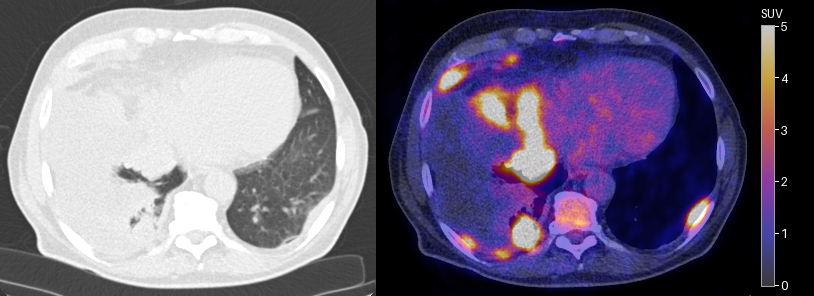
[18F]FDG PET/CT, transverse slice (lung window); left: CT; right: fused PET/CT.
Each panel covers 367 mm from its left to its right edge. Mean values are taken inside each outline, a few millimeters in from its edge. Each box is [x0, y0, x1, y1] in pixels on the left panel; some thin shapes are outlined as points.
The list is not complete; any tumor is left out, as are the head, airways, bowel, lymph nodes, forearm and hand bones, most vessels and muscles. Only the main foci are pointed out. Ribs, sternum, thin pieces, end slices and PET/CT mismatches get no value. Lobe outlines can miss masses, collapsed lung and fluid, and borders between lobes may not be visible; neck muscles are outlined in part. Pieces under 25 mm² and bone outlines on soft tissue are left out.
The slice passes through the chest.
| Structure | Location | Uptake |
|---|---|---|
| left lower lobe | [227, 109, 335, 248] | SUVmean 0.5 |
| left upper lobe | [294, 57, 332, 119] | SUVmean 0.4 |
| myocardium | outline 267,63 281,64 295,80 297,93 293,116 289,131 277,148 266,156 244,160 239,157 239,152 260,148 281,125 288,96 285,75 280,71 261,74 249,84 229,113 213,121 212,127 208,117 237,81 | SUVmean 1.6 |
| left atrium | [182, 131, 236, 162] | SUVmean 1.8 |
| right atrium | [139, 91, 206, 145] | SUVmean 1.8 |
| left ventricle | [213, 72, 287, 153] | SUVmean 1.7 |
| right ventricle | [176, 57, 267, 119] | SUVmean 1.5 |
| aorta | [204, 171, 235, 202] | SUVmean 1.4 |
| left deep back muscles | [205, 249, 255, 271] | SUVmean 0.6 |
| right deep back muscles | [139, 251, 193, 273] | SUVmean 0.9 |
| sternum | [174, 33, 187, 40] | - |
| vertebra | [174, 192, 215, 233] and [176, 238, 215, 257] | SUVmean 2.7 |
| right ribs | [68, 52, 83, 65] and [40, 92, 50, 128] and [42, 164, 52, 196] and outline 60,225 64,225 65,226 67,226 67,227 69,228 70,230 72,231 74,234 76,235 77,237 81,238 81,239 83,240 84,242 86,243 86,244 88,246 89,246 90,248 90,251 92,252 93,256 95,257 97,260 99,260 100,261 104,261 104,264 103,262 100,262 99,260 96,260 94,259 93,257 88,256 88,255 86,253 84,253 84,252 80,250 79,248 77,248 76,246 74,245 72,242 71,242 70,238 68,237 66,234 65,234 64,229 62,228 62,226 and [148, 225, 177, 255] | - |
| left ribs | [316, 69, 333, 99] and [336, 138, 343, 170] and outline 331,203 332,208 323,225 318,229 317,233 296,250 307,239 311,226 and [214, 225, 245, 250] | - |
An area of increased uptake lies in the chest, right of the midline, next to the right atrium, covering [89, 86, 176, 187]; peak above SUV 5, the top of the scale. There is a focus of increased uptake in the chest, right of the midline, next to a right rib (peak above SUV 5, the top of the scale), at [130, 213, 164, 251]. There is a focus of increased uptake in the chest, left of the midline, next to the left lower lobe and a left rib (peak above SUV 5, the top of the scale), at [305, 197, 329, 229]. Focal uptake in the chest, right of the midline, at [57, 64, 88, 92]: peak above SUV 5, the top of the scale. Focal uptake in the chest, right of the midline, next to a right rib, at [80, 234, 97, 249]: peak above SUV 5, the top of the scale. There is a focus of increased uptake in the chest, right of the midline (peak SUV 4.5 in this picture), at [112, 247, 131, 259].